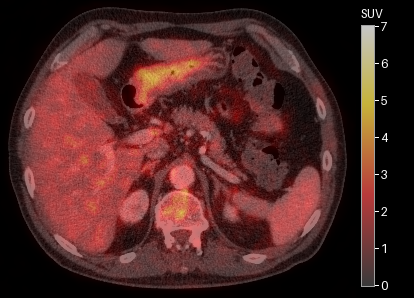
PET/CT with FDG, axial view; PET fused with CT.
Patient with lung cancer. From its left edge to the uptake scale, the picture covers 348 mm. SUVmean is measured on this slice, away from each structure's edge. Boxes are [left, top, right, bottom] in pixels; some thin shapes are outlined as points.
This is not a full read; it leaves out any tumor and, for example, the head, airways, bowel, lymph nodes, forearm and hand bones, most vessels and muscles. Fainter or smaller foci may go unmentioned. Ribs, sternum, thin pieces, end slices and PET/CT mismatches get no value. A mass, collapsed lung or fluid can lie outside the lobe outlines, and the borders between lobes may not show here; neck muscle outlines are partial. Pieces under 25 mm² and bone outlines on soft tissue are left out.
Abdomen.
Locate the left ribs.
At [292, 57, 299, 70] and [317, 99, 325, 118] and [323, 151, 331, 170] and [301, 211, 319, 236] and [244, 254, 265, 262].
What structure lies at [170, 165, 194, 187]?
Aorta, SUVmean 2.1.
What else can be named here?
Portal and splenic vein: [121, 129, 154, 144] and outline 203,155 230,174 239,177 240,181 232,182 220,176 213,168 204,164 201,159 and [103, 143, 114, 167]
Vertebra: [155, 191, 206, 255]; SUVmean 2.6
Spleen: [232, 166, 320, 244]; SUVmean 1.9
Stomach: [130, 48, 228, 102]; SUVmean 2.6; in or next to it: peak SUV 4.5 in this picture
Inferior vena cava: [147, 148, 165, 158]
Left deep back muscles: [190, 246, 246, 273]; SUVmean 0.7
Left adrenal gland: [212, 174, 226, 196]
Right ribs: [52, 56, 65, 67] and [24, 108, 34, 127] and [24, 168, 34, 196] and [55, 236, 80, 256] and [120, 252, 134, 262]
Pancreas: outline 181,106 202,112 216,125 225,140 223,153 228,155 240,174 210,158 205,130 175,124 172,114; SUVmean 1.4
Gallbladder: [73, 72, 116, 122]; SUVmean 1.9
Left kidney: [223, 203, 237, 221]
Right deep back muscles: [121, 248, 179, 273]; SUVmean 0.8
Liver: [29, 38, 168, 251] and [140, 38, 211, 61]; SUVmean 2.0
Right adrenal gland: [137, 160, 159, 179]
Right kidney: [120, 189, 148, 222]; SUVmean 1.8